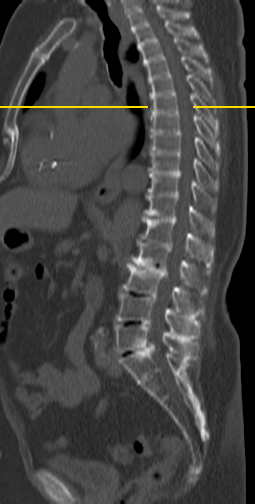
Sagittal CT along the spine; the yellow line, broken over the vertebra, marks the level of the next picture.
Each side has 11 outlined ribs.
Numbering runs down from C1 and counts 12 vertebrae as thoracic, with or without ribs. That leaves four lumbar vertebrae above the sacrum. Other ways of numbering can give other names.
The line runs through the body of T6.
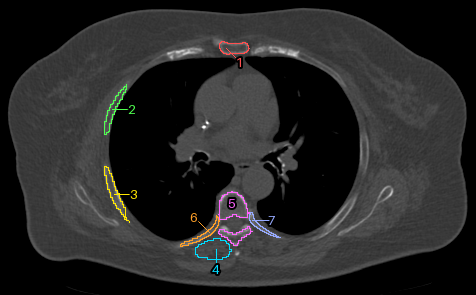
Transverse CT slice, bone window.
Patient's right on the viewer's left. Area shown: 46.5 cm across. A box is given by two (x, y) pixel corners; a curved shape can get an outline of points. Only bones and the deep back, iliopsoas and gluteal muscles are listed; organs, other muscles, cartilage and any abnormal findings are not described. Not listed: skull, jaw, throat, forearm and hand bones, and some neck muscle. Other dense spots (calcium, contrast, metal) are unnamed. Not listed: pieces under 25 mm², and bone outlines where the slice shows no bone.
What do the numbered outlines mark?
1: sternum
2: right 5th rib
3: right 6th rib
4: right deep back muscles
5: T6 vertebra
6: right 7th rib
7: left 7th rib
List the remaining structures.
Left 4th rib: (301, 53)-(345, 86)
Left 5th rib: (360, 133)-(368, 174)
Left 6th rib: outline (354, 197) (356, 197) (353, 206) (331, 231) (322, 237) (310, 240) (319, 235) (324, 226) (349, 202) (350, 198)
Left scapula: outline (388, 185) (393, 189) (392, 194) (378, 203) (366, 219) (348, 231) (339, 234) (341, 230) (364, 218) (371, 211) (381, 190)
Right scapula: outline (76, 183) (84, 189) (96, 210) (104, 217) (115, 220) (117, 225) (103, 220) (89, 205) (77, 197) (74, 190)
Left deep back muscles: (243, 237)-(280, 256)